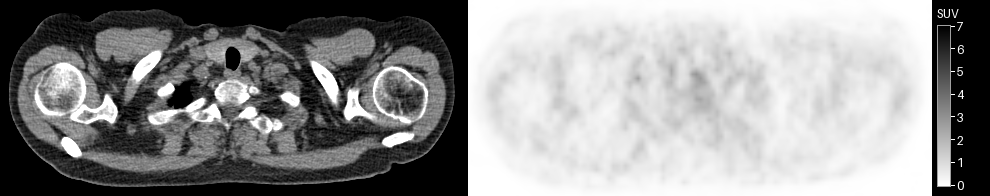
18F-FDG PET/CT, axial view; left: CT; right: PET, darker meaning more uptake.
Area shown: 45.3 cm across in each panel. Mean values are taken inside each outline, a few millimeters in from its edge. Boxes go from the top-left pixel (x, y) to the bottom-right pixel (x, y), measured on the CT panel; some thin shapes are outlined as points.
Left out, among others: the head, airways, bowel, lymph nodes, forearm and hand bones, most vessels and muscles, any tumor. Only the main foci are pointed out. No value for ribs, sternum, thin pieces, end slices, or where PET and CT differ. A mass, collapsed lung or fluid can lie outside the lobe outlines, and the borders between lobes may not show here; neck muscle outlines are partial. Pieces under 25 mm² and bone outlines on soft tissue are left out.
Lower neck and top of the chest.
Outlined structures:
Right upper lobe: (174, 84) to (188, 106)
Left thyroid lobe: (232, 39) to (258, 62); SUVmean 1.3
Right thyroid lobe: (206, 39) to (231, 63); SUVmean 1.3
Left deep back muscles: (232, 124) to (263, 154); SUVmean 1.2
Right deep back muscles: (189, 124) to (222, 153); SUVmean 0.8
Left clavicle: (312, 62) to (338, 104); SUVmean 0.6
Right clavicle: (131, 51) to (159, 85); SUVmean 0.6
Left humerus: (373, 67) to (427, 123); SUVmean 0.6
Right humerus: (34, 63) to (86, 116); SUVmean 0.5
Left scapula: (343, 89) to (376, 120) and (383, 131) to (412, 146); SUVmean 0.9
Right scapula: (69, 94) to (116, 123) and (60, 137) to (79, 156); SUVmean 1.0
Vertebrae (parts of two levels): (215, 80) to (250, 103) and (191, 104) to (219, 120) and (238, 107) to (256, 117) and (251, 115) to (270, 133); SUVmean 1.8
Right ribs: (158, 84) to (174, 96) and outline (200, 99) (203, 103) (197, 109) (179, 112) (167, 122) (155, 123) (149, 119) (151, 115) (160, 112) (183, 109)
Left ribs: (280, 94) to (299, 105) and (271, 121) to (280, 128)